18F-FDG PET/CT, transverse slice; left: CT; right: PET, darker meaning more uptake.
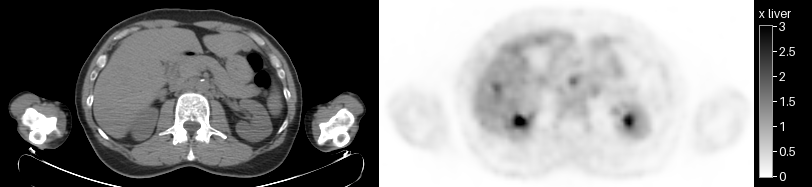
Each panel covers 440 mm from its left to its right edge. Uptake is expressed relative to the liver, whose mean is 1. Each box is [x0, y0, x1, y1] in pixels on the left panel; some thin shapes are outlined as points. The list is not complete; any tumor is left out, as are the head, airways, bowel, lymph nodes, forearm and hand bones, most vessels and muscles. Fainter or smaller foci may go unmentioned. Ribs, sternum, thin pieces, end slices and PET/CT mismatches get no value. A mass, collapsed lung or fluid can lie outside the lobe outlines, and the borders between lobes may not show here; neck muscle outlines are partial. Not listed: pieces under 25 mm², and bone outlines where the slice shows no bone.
Abdomen.
[{"structure": "left kidney", "location": "[236, 99, 271, 140]", "uptake": "about 1.1 x liver"}, {"structure": "right kidney", "location": "[131, 108, 156, 140]", "uptake": "about 1.9 x liver"}, {"structure": "liver", "location": "[93, 27, 201, 138] and [203, 32, 251, 56]", "uptake": "mean uptake on this slice 1.0 times the whole liver's mean"}, {"structure": "pancreas", "location": "outline 199,55 215,60 224,69 231,87 229,90 208,66 200,68 193,75 180,75 180,63", "uptake": "about 0.7 x liver"}, {"structure": "spleen", "location": "[267, 90, 280, 115]"}, {"structure": "stomach with its contents", "location": "[226, 54, 252, 83]", "uptake": "about 0.8 x liver"}, {"structure": "aorta", "location": "[195, 80, 208, 92]"}, {"structure": "IVC", "location": "[170, 78, 184, 90]"}, {"structure": "left paraspinal muscles", "location": "[197, 137, 247, 164]", "uptake": "about 0.3 x liver"}, {"structure": "right paraspinal muscles", "location": "[133, 137, 186, 163]", "uptake": "about 0.3 x liver"}, {"structure": "left psoas muscle", "location": "[211, 102, 227, 129]", "uptake": "about 0.2 x liver"}, {"structure": "right psoas muscle", "location": "[159, 101, 172, 127]", "uptake": "about 0.3 x liver"}, {"structure": "left humerus", "location": "[318, 109, 353, 144]", "uptake": "about 0.1 x liver"}, {"structure": "right humerus", "location": "[21, 108, 59, 134]", "uptake": "about 0.2 x liver"}, {"structure": "vertebrae (parts of two levels)", "location": "outline 185,94 197,94 206,100 208,124 223,134 224,138 213,133 206,142 198,133 201,124 190,119 182,123 185,132 175,144 172,133 160,135 174,125 178,100 and [180, 134, 186, 141] and [196, 135, 201, 140] and [188, 151, 193, 159]", "uptake": "about 0.8 x liver"}, {"structure": "right ribs", "location": "[97, 58, 103, 66] and [90, 72, 96, 80] and [87, 96, 92, 106] and [98, 129, 107, 139]"}, {"structure": "left ribs", "location": "[279, 71, 284, 77] and [284, 89, 290, 98] and [279, 121, 287, 132]"}]
On PET there is increased uptake at [245, 115, 254, 126], in or next to the left kidney (peak above the display maximum of 3 x liver). Increased uptake in or close to the right kidney lies at [134, 115, 148, 126]; peak above the display maximum of 3 x liver.